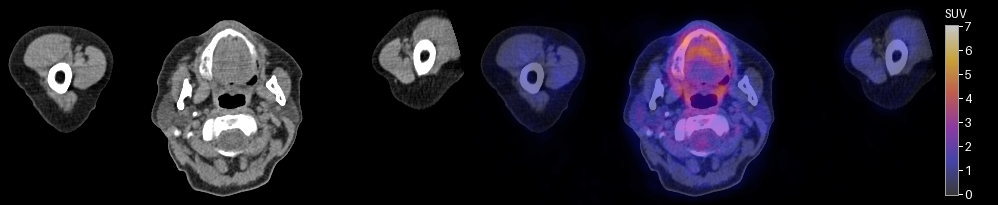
FDG PET/CT, axial slice; CT on the left, PET fused with CT on the right.
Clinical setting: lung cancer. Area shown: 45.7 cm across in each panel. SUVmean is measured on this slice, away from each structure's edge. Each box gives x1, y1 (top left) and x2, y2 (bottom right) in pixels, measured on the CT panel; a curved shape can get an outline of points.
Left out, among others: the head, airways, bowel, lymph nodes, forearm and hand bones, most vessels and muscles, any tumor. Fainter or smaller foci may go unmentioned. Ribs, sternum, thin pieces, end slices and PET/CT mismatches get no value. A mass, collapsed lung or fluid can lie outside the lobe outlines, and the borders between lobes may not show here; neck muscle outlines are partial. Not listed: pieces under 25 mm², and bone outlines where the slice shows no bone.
Level of the upper cervical spine.
| Structure | Location | Uptake |
|---|---|---|
| left humerus | x1=414 y1=39 x2=435 y2=74 | SUVmean 0.9 |
| right humerus | x1=48 y1=62 x2=71 y2=93 | SUVmean 0.7 |
| cervical vertebrae (parts of two levels) | x1=216 y1=115 x2=252 y2=134 and x1=251 y1=118 x2=256 y2=131 and x1=202 y1=120 x2=213 y2=140 and x1=219 y1=151 x2=236 y2=156 | SUVmean 2.5 |
A focus of increased uptake lies at the level of the upper neck, over 4 cm in front of the spine, near the midline, at x1=209 y1=33 x2=257 y2=64; peak SUV 4.6 in this picture. Focal uptake at the level of the upper neck, left of the midline, in front of the spine, at x1=243 y1=84 x2=253 y2=96: peak SUV 4.2 in this picture. A focus of increased uptake lies at the level of the upper neck, right of the midline, in front of the spine, at x1=207 y1=86 x2=217 y2=99; peak SUV 3.7 in this picture.